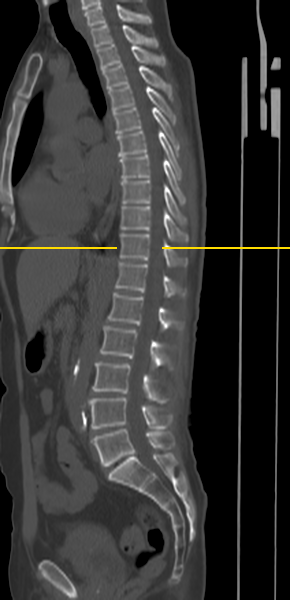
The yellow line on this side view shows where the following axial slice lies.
The line runs through the body of T11.
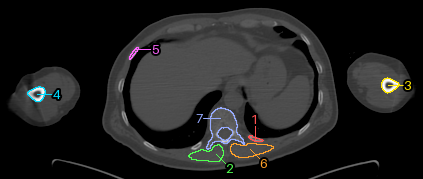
CT, axial slice, bone window.
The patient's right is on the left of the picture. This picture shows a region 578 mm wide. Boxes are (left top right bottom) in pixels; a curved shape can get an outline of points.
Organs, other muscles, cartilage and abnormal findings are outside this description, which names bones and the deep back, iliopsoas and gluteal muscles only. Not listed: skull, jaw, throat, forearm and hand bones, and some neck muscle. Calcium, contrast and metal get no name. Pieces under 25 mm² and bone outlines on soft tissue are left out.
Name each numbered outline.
1: left rib 11
2: right paraspinal muscles
3: left humerus
4: right humerus
5: right rib 7
6: left paraspinal muscles
7: T11
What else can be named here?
Left rib 7: (301 33 309 43)
Left rib 8: (315 61 321 72)
Left rib 9: (319 90 322 104)
Left rib 10: (298 123 309 134)
Right rib 8: (119 78 123 92)
Right rib 9: (122 111 128 125)
Right rib 10: (143 141 156 150)
Right rib 11: (191 142 201 149)